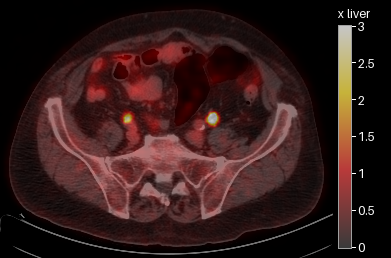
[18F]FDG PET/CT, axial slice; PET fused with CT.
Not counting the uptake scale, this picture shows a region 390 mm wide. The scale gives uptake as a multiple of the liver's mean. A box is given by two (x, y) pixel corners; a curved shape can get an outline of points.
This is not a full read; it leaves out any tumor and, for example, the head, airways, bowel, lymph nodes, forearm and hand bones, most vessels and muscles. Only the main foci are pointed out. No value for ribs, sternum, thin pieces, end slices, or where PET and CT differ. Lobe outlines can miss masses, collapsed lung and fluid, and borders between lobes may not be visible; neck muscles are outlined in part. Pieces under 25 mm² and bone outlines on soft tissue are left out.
The slice passes through the pelvis.
On this slice:
- Left iliac artery: (193, 121)-(205, 130)
- Right iliac artery: (124, 119)-(134, 129)
- Left iliac vein: (186, 131)-(203, 145)
- Right iliac vein: (126, 129)-(137, 143)
- Left paraspinal muscles: (171, 198)-(196, 221); about 0.3 x liver
- Right paraspinal muscles: (131, 198)-(159, 220); about 0.3 x liver
- Left gluteus medius: (228, 129)-(299, 206); about 0.3 x liver
- Right gluteus medius: (37, 128)-(101, 202); about 0.3 x liver
- Left iliopsoas muscle: (209, 117)-(273, 157); about 0.3 x liver
- Right iliopsoas muscle: (65, 116)-(121, 155); about 0.3 x liver
- Left iliac bone: outline (279, 104) (289, 105) (295, 110) (283, 140) (271, 151) (243, 167) (230, 184) (220, 211) (202, 218) (201, 193) (218, 172) (222, 157) (239, 160) (256, 151) (274, 126); about 0.4 x liver
- Right iliac bone: outline (53, 98) (60, 99) (65, 128) (73, 143) (87, 154) (103, 158) (107, 171) (126, 189) (127, 218) (109, 212) (104, 193) (90, 169) (57, 139) (45, 106); about 0.5 x liver
- Sacrum: (106, 135)-(220, 188) and outline (182, 182) (186, 193) (175, 193) (168, 199) (168, 204) (161, 202) (154, 195) (142, 195) (141, 193) (144, 185) (148, 183) (159, 193) (167, 196) (178, 183); about 0.5 x liver
Further areas of uptake in the abdomen or pelvis: (207, 113)-(217, 124) and (124, 115)-(130, 121); highest among them: peak above the display maximum of 3 x liver.